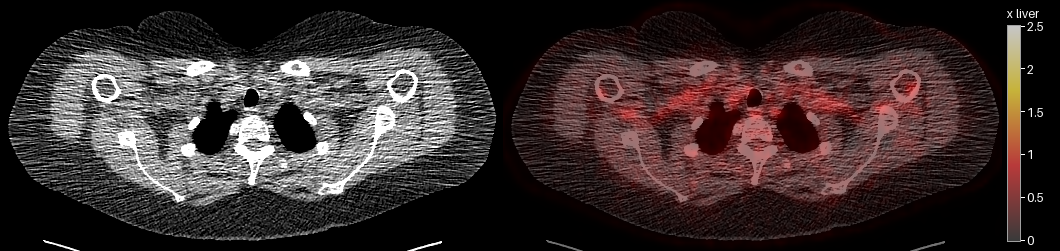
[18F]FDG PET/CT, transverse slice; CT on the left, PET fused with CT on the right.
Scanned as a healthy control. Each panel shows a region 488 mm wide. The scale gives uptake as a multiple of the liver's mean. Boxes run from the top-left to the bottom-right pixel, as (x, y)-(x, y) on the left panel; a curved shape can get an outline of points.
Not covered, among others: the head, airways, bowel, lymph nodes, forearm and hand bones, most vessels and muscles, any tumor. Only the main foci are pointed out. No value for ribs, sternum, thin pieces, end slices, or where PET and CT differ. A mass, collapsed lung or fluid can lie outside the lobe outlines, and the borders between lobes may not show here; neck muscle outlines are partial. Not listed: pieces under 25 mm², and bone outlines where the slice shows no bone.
Lower neck and top of the chest.
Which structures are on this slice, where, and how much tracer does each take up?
Anatomy and uptake:
Left upper lobe: (279, 110)-(310, 149); mean uptake 0.2 times the liver's
Right upper lobe: (199, 111)-(227, 147)
Left deep back muscles: (259, 157)-(284, 184); mean uptake 0.3 times the liver's
Right deep back muscles: (218, 156)-(249, 184); mean uptake 0.4 times the liver's
Left clavicle: (281, 60)-(310, 75); mean uptake 0.3 times the liver's
Right clavicle: (186, 61)-(215, 75); mean uptake 0.3 times the liver's
Left humerus: (387, 69)-(417, 104); mean uptake 0.5 times the liver's
Right humerus: (91, 74)-(120, 102); mean uptake 0.3 times the liver's
Left scapula: outline (379, 106) (386, 106) (393, 112) (393, 127) (380, 136) (371, 157) (342, 190) (329, 192) (323, 183) (344, 178) (370, 152) (374, 112); mean uptake 0.4 times the liver's
Right scapula: outline (125, 127) (131, 129) (135, 135) (137, 154) (143, 169) (160, 185) (153, 182) (140, 168) (134, 151) (130, 147) (121, 146) (118, 133) and (173, 192)-(182, 200); mean uptake 0.3 times the liver's
Vertebrae (parts of two levels): (242, 116)-(253, 122) and outline (255, 120) (266, 126) (269, 138) (263, 140) (250, 136) (242, 144) (254, 153) (266, 145) (274, 149) (260, 161) (251, 184) (250, 163) (234, 145) (239, 142) (243, 123); mean uptake 0.5 times the liver's
Right ribs: (188, 117)-(198, 128) and (230, 125)-(237, 133) and (182, 143)-(194, 155)
Left ribs: (304, 113)-(315, 124) and (318, 142)-(327, 155)